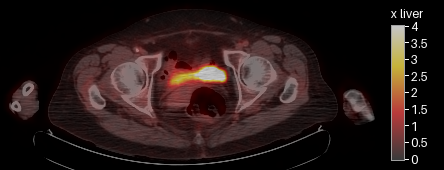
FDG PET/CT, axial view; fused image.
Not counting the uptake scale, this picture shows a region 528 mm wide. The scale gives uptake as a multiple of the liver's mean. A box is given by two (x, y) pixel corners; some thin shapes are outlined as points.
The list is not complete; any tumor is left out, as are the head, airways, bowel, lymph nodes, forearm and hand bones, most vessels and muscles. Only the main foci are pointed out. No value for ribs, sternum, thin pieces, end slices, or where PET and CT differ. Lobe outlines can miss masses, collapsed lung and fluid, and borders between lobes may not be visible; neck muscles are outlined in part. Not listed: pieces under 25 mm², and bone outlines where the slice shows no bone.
Pelvis.
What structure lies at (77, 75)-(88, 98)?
Right gluteus medius.
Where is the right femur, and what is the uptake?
At (111, 62)-(142, 94) and (89, 86)-(104, 108); mean uptake 0.2 times the liver's.
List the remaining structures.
Right hip bone around the acetabulum: (122, 55)-(160, 115); mean uptake 0.5 times the liver's
Left iliopsoas: (250, 41)-(270, 54); mean uptake 0.3 times the liver's
Left hip bone around the acetabulum: outline (227, 51) (242, 51) (248, 54) (249, 59) (239, 68) (239, 75) (253, 85) (265, 87) (256, 99) (239, 111) (236, 109) (239, 90) (233, 69) (226, 64); mean uptake 0.4 times the liver's
Right gluteus maximus: (93, 110)-(184, 147); mean uptake 0.3 times the liver's
Right femoral artery: (134, 47)-(139, 51)
Right iliopsoas: (110, 46)-(133, 59); mean uptake 0.4 times the liver's
Right femoral vein: (140, 49)-(146, 54)
Left femoral artery: (242, 40)-(248, 46)
Left femur: (242, 56)-(276, 87) and (280, 78)-(296, 102); mean uptake 0.2 times the liver's
Left gluteus maximus: outline (288, 104) (295, 105) (289, 116) (242, 137) (222, 143) (212, 142) (215, 136) (234, 123); mean uptake 0.2 times the liver's
Left femoral vein: (235, 43)-(242, 50)
Further areas of uptake in the abdomen or pelvis: (171, 65)-(226, 83); peak above 4 times the liver's mean, the top of the scale.